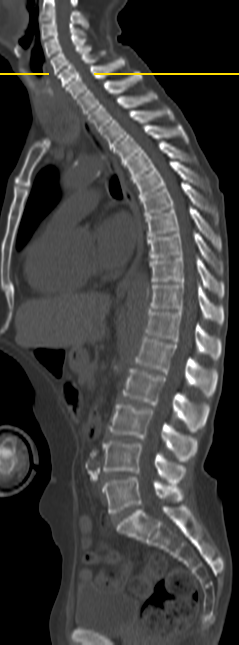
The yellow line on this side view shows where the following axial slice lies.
The slice is at C6.
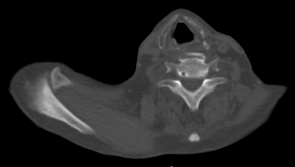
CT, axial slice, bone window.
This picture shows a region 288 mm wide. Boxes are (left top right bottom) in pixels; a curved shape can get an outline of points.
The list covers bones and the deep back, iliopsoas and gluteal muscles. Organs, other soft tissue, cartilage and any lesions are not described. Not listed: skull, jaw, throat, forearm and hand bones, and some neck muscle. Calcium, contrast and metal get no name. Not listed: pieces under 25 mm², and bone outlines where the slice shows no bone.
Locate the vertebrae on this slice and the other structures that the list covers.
Part of C5 at (187 53 199 55). C6 vertebra: (166 54 219 76). The part of C7 is at outline 212,77 223,77 226,81 218,82 206,93 196,110 190,109 186,100 168,86 158,86 160,80 173,79 179,80 186,90 196,91 204,79. Part of T1 at (189 133 199 141). The right clavicle is at (51 69 71 88). Right scapula at outline 42,77 46,78 55,98 90,127 92,133 83,132 32,105 32,94. Left deep back muscles (part): (201 96 226 126). Right deep back muscles (part): (158 96 185 127).